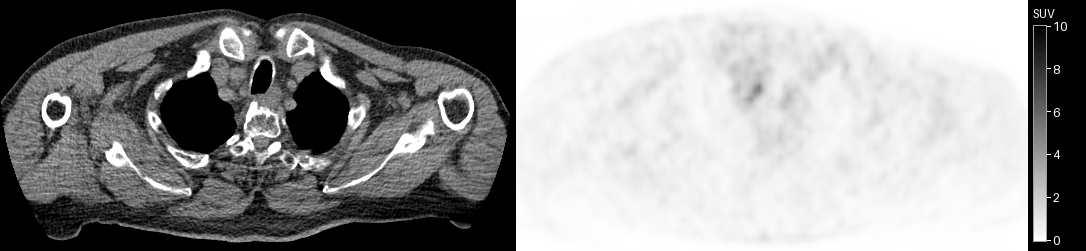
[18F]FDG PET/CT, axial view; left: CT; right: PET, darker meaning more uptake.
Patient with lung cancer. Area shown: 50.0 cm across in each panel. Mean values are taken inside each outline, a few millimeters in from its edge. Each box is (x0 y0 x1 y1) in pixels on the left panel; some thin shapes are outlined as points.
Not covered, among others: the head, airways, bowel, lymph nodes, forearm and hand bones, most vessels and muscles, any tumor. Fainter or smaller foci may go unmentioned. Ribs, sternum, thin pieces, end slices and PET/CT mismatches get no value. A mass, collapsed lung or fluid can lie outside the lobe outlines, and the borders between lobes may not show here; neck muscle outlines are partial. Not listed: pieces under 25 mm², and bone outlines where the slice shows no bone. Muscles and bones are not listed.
Level of the thoracic inlet.
| Structure | Location | Uptake |
|---|---|---|
| left upper lobe | (288 73 347 152) | SUVmean 0.5 |
| right upper lobe | (161 73 234 152) | SUVmean 0.5 |
There is a focus of increased uptake in the lower neck or upper chest, right of the midline (peak SUV 5.0 in this picture), at (233 83 245 100).